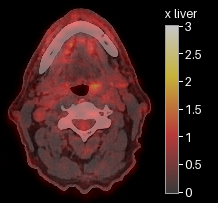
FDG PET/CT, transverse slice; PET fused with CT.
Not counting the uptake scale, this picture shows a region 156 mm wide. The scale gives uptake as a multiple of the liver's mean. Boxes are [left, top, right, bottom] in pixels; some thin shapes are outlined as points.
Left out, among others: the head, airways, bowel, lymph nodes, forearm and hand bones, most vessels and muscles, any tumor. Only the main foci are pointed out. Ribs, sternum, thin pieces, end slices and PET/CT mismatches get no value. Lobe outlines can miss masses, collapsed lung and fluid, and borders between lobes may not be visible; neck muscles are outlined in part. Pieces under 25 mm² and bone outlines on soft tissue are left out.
Level of the upper cervical spine.
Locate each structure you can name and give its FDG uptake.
Cervical vertebra [57, 102, 112, 141]: about 0.6 x liver.